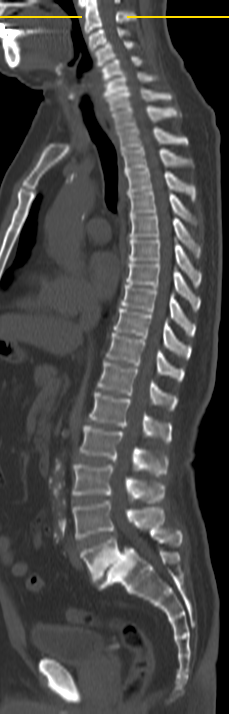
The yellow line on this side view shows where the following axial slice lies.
Level: C2.
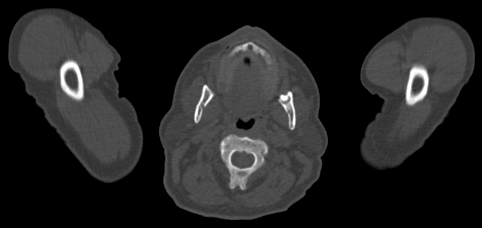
Transverse CT slice, bone window.
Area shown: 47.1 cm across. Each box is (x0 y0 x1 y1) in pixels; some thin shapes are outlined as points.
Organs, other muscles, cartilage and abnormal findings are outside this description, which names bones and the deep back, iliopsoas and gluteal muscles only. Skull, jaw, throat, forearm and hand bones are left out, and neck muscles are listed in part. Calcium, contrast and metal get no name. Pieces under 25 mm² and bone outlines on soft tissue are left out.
On this slice:
- C2: (221 135 267 189)
- Left humerus: (405 63 428 106)
- Right humerus: (60 58 83 102)